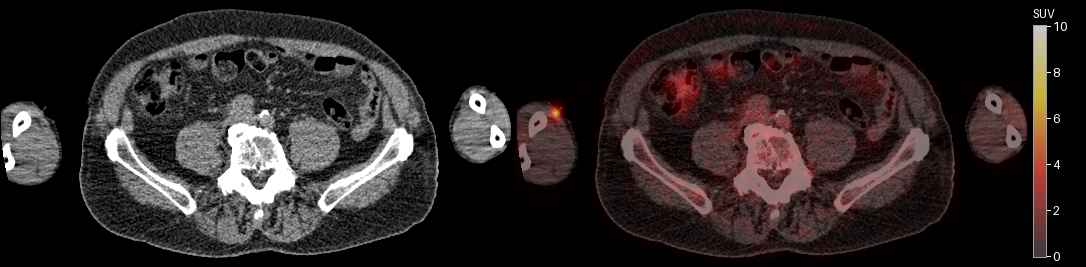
18F-FDG PET/CT, axial view; CT on the left, PET fused with CT on the right.
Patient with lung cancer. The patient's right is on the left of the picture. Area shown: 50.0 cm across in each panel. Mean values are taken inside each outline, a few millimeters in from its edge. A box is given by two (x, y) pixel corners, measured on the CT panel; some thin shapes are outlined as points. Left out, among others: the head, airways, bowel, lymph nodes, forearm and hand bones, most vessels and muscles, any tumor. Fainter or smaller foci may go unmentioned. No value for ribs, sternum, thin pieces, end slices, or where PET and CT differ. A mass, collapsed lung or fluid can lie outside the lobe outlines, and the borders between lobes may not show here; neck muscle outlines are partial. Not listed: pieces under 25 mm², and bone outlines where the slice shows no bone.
Lower abdomen, at the iliac crests.
| Structure | Location | Uptake |
|---|---|---|
| left common iliac artery | (260, 110)-(274, 125) | - |
| right common iliac artery | (224, 94)-(253, 113) | SUVmean 1.4 |
| left common iliac vein | (241, 113)-(257, 122) | - |
| right common iliac vein | (226, 114)-(239, 124) | - |
| left deep back muscles | (268, 200)-(316, 239) | SUVmean 0.6 |
| right deep back muscles | (198, 196)-(253, 241) | SUVmean 0.6 |
| left gluteus medius | (341, 166)-(400, 209) | SUVmean 0.6 |
| right gluteus medius | outline (115, 166) (159, 191) (173, 203) (173, 209) (167, 212) (140, 201) (115, 178) | SUVmean 0.7 |
| left psoas | (289, 120)-(336, 167) | SUVmean 0.7 |
| left iliacus | (375, 140)-(384, 152) | - |
| right psoas | (177, 123)-(220, 170) | SUVmean 0.8 |
| left ilium | outline (397, 126) (411, 134) (413, 149) (410, 155) (402, 161) (398, 159) (355, 187) (338, 199) (328, 212) (321, 210) (318, 200) (329, 185) (370, 165) (385, 149) | SUVmean 0.9 |
| right ilium | outline (115, 126) (122, 128) (137, 158) (152, 173) (188, 191) (196, 205) (194, 212) (186, 215) (145, 179) (116, 159) (109, 158) (106, 139) | SUVmean 1.1 |
| vertebra | (218, 125)-(293, 202) | SUVmean 1.6 |
Focal uptake in or next to an elbow, forearm or hand, at (36, 107)-(44, 118): peak SUV 7.3 in this picture.